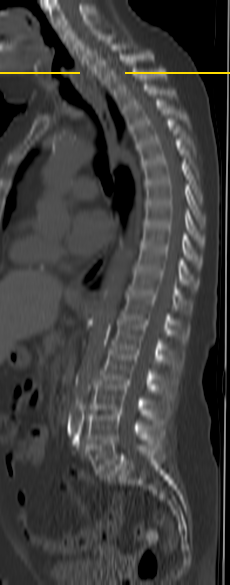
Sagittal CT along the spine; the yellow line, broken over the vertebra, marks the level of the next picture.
The line crosses the C7 vertebral body.
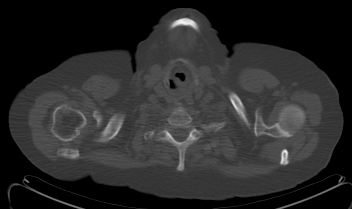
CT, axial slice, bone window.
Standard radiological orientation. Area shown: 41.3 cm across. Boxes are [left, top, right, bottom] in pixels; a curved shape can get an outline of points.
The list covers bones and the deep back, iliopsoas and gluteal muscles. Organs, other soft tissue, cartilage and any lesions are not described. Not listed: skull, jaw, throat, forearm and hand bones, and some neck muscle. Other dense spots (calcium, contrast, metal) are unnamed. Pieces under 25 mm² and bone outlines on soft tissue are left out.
[{"structure": "C7 vertebra", "location": "[167, 109, 191, 126]"}, {"structure": "part of T1", "location": "outline 186,126 192,126 204,133 185,149 183,168 178,170 180,155 177,148 168,141 152,140 150,137 153,133 165,130 175,141 182,142 190,132"}, {"structure": "left 1st rib", "location": "[205, 123, 224, 131]"}, {"structure": "right 1st rib", "location": "[144, 132, 152, 138]"}, {"structure": "left clavicle", "location": "outline 231,94 235,95 243,106 250,124 249,127 244,123 236,110 230,98"}, {"structure": "right clavicle", "location": "[95, 117, 121, 142]"}, {"structure": "left humerus", "location": "[277, 104, 305, 135]"}, {"structure": "right humerus", "location": "[52, 104, 85, 141]"}, {"structure": "left scapula", "location": "[253, 115, 289, 138] and [280, 149, 289, 164]"}, {"structure": "right scapula", "location": "[59, 145, 78, 157] and [94, 112, 100, 122]"}, {"structure": "left deep back muscles", "location": "[188, 142, 207, 164]"}, {"structure": "right deep back muscles", "location": "[152, 142, 175, 162]"}]